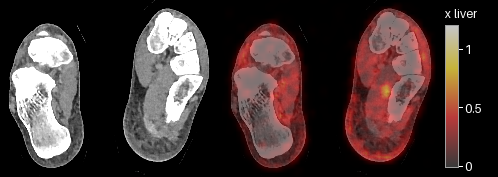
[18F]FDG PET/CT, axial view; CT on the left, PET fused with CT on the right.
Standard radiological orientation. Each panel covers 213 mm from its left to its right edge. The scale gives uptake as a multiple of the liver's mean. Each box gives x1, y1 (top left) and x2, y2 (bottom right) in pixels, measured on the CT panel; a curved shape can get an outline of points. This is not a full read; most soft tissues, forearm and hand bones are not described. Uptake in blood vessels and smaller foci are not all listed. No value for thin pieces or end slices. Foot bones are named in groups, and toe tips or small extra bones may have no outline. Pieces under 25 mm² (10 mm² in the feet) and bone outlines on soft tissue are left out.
The slice passes through the ankles or feet.
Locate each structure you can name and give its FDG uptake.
The left tarsal bones are at x1=147 y1=11 x2=202 y2=136 and x1=149 y1=123 x2=157 y2=133, mean uptake 0.1 times the liver's. Right tarsal bones, x1=12 y1=29 x2=71 y2=157, mean uptake 0.1 times the liver's.